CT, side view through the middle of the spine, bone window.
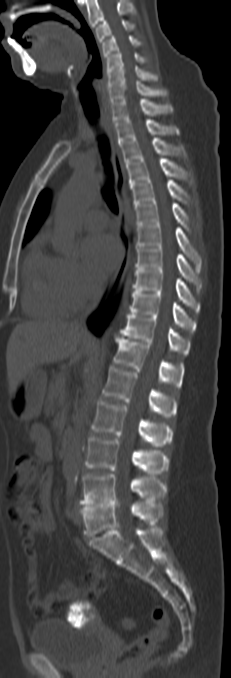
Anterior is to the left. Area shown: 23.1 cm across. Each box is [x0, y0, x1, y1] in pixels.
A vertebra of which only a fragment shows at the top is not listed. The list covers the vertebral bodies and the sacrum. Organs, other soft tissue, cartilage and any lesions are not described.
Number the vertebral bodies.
The vertebral bodies shown are:
C2: [86, 0, 102, 26] (cut by the top edge)
C3: [96, 24, 108, 38]
C4: [102, 39, 116, 53]
C5: [106, 54, 121, 68]
C6: [108, 69, 124, 83]
C7: [109, 84, 124, 98]
T1: [112, 102, 128, 119]
T2: [116, 121, 133, 138]
T3: [121, 141, 140, 160]
T4: [127, 162, 148, 180]
T5: [131, 183, 154, 200]
T6: [135, 204, 157, 224]
T7: [137, 225, 161, 245]
T8: [137, 249, 161, 267]
T9: [135, 271, 162, 290]
T10: [133, 294, 160, 314]
T11: [124, 317, 155, 340]
T12: [114, 339, 146, 366]
L1: [104, 369, 135, 398]
L2: [93, 402, 125, 431]
L3: [86, 438, 118, 467]
L4: [83, 474, 115, 503]
L5: [83, 504, 115, 533]
Sacrum and coccyx: [89, 525, 194, 662]